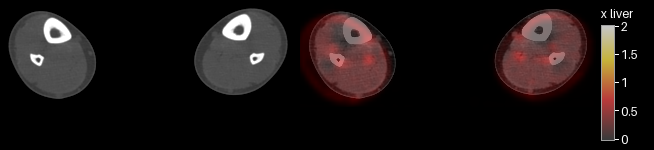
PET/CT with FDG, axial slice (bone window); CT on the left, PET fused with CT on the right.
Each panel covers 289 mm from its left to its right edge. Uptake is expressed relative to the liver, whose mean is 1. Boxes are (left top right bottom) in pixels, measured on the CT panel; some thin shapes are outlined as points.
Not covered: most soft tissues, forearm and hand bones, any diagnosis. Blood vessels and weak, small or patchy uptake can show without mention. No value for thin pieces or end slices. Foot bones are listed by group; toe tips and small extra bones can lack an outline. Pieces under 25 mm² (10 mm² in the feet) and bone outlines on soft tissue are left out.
Lower legs.
Left fibula: (249 52 264 64). The right fibula is at (29 53 43 66). Left tibia (222 13 252 41): mean uptake 0.1 times the liver's. Right tibia (42 17 71 44): mean uptake 0.2 times the liver's.